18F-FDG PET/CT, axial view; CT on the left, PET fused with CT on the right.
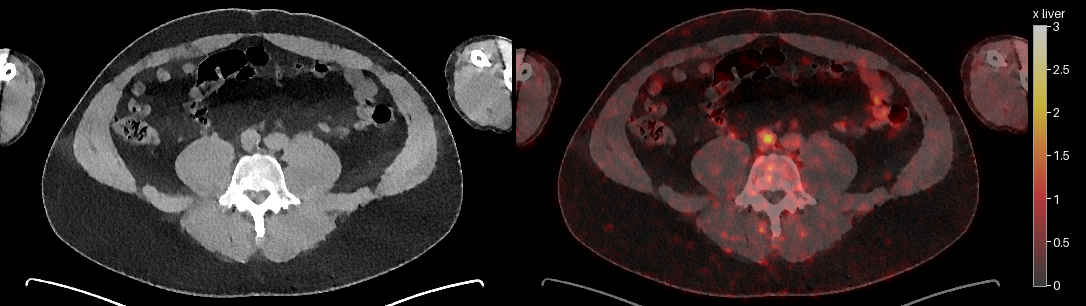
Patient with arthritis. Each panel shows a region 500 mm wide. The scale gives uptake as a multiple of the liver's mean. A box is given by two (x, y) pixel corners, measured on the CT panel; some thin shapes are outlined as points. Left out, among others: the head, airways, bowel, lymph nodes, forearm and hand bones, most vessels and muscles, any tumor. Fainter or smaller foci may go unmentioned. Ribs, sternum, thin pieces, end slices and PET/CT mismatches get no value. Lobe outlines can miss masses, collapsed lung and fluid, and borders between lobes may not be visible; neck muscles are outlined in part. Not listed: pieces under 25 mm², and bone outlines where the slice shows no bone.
Abdominal level.
Structures:
- Inferior vena cava: (241, 129)-(258, 145); mean uptake 1.7 times the liver's
- Left deep back muscles: (266, 206)-(331, 258); mean uptake 0.3 times the liver's
- Right deep back muscles: (184, 209)-(254, 258); mean uptake 0.3 times the liver's
- Left psoas: (283, 136)-(336, 194); mean uptake 0.2 times the liver's
- Right psoas: (178, 138)-(233, 191); mean uptake 0.3 times the liver's
- Vertebra: (219, 155)-(298, 237); mean uptake 0.7 times the liver's